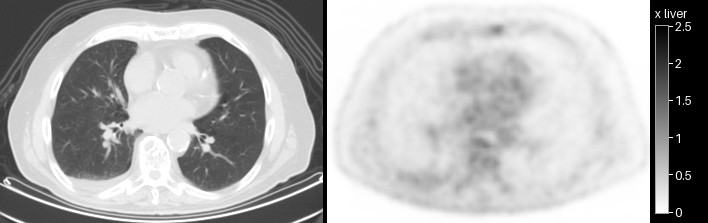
18F-FDG PET/CT, axial slice (lung window); left: CT; right: PET, darker meaning more uptake.
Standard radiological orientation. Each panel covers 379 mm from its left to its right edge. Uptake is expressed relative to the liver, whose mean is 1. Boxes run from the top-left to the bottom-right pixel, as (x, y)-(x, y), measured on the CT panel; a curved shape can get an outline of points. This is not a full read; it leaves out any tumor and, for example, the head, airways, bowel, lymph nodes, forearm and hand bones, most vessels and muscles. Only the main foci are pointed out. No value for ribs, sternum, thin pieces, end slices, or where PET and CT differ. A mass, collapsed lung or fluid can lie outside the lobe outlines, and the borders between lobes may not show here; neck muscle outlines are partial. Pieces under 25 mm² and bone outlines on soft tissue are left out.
Chest.
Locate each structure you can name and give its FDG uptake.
Anatomy and uptake:
Left lower lobe: (177, 120)-(263, 191); mean uptake 0.3 times the liver's
Right lower lobe: (52, 111)-(142, 180); mean uptake 0.4 times the liver's
Right middle lobe: (53, 39)-(136, 116); mean uptake 0.2 times the liver's
Left upper lobe: (196, 37)-(264, 139); mean uptake 0.2 times the liver's
Myocardium: (186, 79)-(212, 98)
Left atrium: (135, 95)-(192, 128); mean uptake 0.9 times the liver's
Right atrium: (125, 57)-(154, 93); mean uptake 0.8 times the liver's
Right ventricle: (167, 51)-(200, 79); mean uptake 0.7 times the liver's
Aorta: (167, 129)-(189, 151) and (157, 75)-(174, 93); mean uptake 0.9 times the liver's
Left deep back muscles: (159, 190)-(193, 204)
Right deep back muscles: (116, 189)-(150, 202)
Sternum: (149, 27)-(179, 39)
Vertebrae (parts of two levels): (127, 136)-(181, 194) and (152, 189)-(157, 202); mean uptake 0.9 times the liver's
Right ribs: (88, 30)-(109, 44) and (50, 74)-(62, 98) and (43, 114)-(50, 144) and outline (49, 159) (53, 161) (61, 173) (71, 183) (73, 190) (69, 189) (58, 179) (52, 170) and (101, 179)-(131, 197)
Left ribs: (227, 36)-(248, 52) and (263, 79)-(270, 103) and (265, 120)-(273, 144) and (236, 165)-(259, 190) and outline (180, 182) (200, 191) (213, 194) (214, 198) (200, 197) (191, 194) (180, 186)